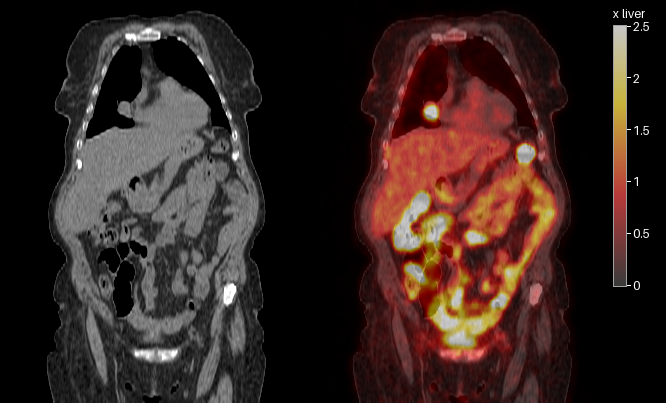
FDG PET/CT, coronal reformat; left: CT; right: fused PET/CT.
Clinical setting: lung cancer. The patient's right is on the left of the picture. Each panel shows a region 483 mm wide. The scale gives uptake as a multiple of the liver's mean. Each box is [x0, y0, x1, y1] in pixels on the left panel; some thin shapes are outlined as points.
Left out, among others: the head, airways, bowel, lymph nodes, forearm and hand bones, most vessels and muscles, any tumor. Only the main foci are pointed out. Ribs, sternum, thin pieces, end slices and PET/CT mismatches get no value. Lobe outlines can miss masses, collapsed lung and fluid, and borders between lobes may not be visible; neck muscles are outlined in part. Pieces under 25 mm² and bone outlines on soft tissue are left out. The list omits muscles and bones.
The plane lies in the front part of the trunk.
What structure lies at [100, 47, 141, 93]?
Upper lobe of the right lung, about 0.3 x liver.
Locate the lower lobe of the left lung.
At [213, 119, 226, 124].
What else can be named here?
Upper lobe of the left lung: outline 168,37 175,37 176,41 179,41 180,44 183,44 193,53 220,100 220,108 223,109 225,118 214,118 213,121 211,118 213,109 200,93 193,90 193,87 188,86 187,83 183,83 182,80 177,80 173,74 167,74 166,71 162,71 159,68 153,47 157,41 167,41 and [226, 122, 229, 130]; about 0.2 x liver
Liver: [62, 128, 190, 233]; mean uptake on this slice 1.0 times the whole liver's mean
Left ventricle: [183, 97, 204, 124]; about 0.6 x liver
Heart muscle: [175, 94, 209, 127]
Pancreas: [151, 175, 157, 190]
Stomach with its contents: outline 191,134 194,137 201,137 203,146 200,152 196,152 195,155 191,155 190,158 185,158 184,161 180,162 178,171 173,175 167,190 164,190 159,197 156,208 153,208 152,211 133,211 129,205 130,197 135,197 136,194 150,194 151,191 155,190 157,184 163,180 164,162 170,153 176,147 179,147 186,140 186,137 190,137; about 0.9 x liver; within 1 cm of its outline or inside it: up to 2.5 x liver
Right ventricle: [146, 81, 190, 130]; about 0.7 x liver
Middle lobe of the right lung: [86, 91, 136, 136]; about 0.3 x liver
Bladder: [143, 331, 160, 343]; peak above the display maximum of 2.5 x liver
Right atrium: [133, 91, 146, 121]
On PET there is increased uptake at [128, 309, 167, 346], in or next to the bladder (peak above the display maximum of 2.5 x liver).
A focus of increased uptake lies in the chest, right of the midline, next to the middle lobe of the right lung and the right atrium, at [117, 103, 130, 121]; peak above the display maximum of 2.5 x liver.
There is also increased uptake at [119, 216, 141, 246], [212, 144, 228, 161] and [100, 266, 118, 283] (brightest of these: peak above the display maximum of 2.5 x liver), outside the named organs. Uptake is also increased at [88, 194, 121, 249], [160, 319, 177, 333] and [161, 231, 179, 243] (brightest of these: peak above the display maximum of 2.5 x liver).